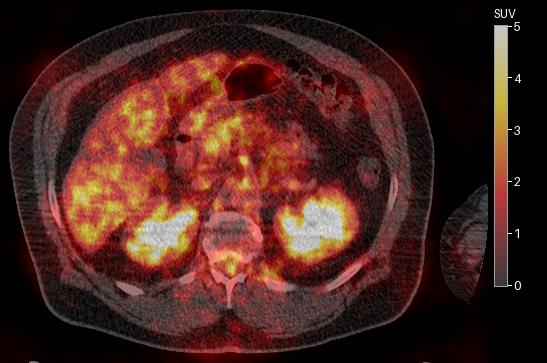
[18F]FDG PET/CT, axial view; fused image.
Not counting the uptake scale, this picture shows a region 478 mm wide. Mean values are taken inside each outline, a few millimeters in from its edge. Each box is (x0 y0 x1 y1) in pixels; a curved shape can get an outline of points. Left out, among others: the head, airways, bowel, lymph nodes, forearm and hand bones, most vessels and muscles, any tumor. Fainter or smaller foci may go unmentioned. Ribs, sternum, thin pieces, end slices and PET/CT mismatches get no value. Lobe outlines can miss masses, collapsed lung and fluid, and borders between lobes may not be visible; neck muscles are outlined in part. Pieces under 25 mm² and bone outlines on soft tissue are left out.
The slice passes through the abdomen.
Outlined structures:
Gallbladder: (128 141 164 173); SUVmean 1.0
Left kidney: (274 187 357 263); SUVmean 4.9
Right kidney: (120 196 199 266); SUVmean 4.5
Liver: outline 209,53 222,53 225,58 204,83 185,92 171,92 164,88 168,118 153,144 144,143 134,136 127,145 128,158 148,177 145,200 131,210 97,249 84,250 69,229 61,193 61,184 84,131 101,107 121,91 144,80 159,79 169,68; SUVmean 2.3
Pancreas: (197 114 251 161); SUVmean 2.9
Stomach: (183 60 280 129); SUVmean 1.3; within 1 cm of its outline or inside it: peak SUV 4.6 in this picture
Aorta: (229 179 260 209); SUVmean 1.9
Inferior vena cava: (191 174 214 190); SUVmean 2.2
Portal and splenic vein: (218 137 230 153)
Left deep back muscles: (235 284 321 330); SUVmean 0.5
Right deep back muscles: (140 284 222 327); SUVmean 0.5
Vertebrae (parts of two levels): (206 213 262 241) and outline 206,239 221,253 230,251 243,257 250,256 250,260 241,261 234,256 226,256 220,260 211,261 203,249 203,241 and outline 212,271 216,271 228,279 238,274 244,274 244,280 237,281 231,288 230,307 228,307 226,285 222,281 215,280
Right ribs: (49 179 59 223) and (178 273 194 283) and (115 281 142 294)
Left ribs: (389 174 397 206) and (328 262 361 289) and (264 278 296 290)
On PET there is increased uptake at (283 201 343 253), in or next to the left kidney (peak above SUV 5, the top of the scale). On PET there is increased uptake at (128 211 193 260), in or next to the right kidney (peak above SUV 5, the top of the scale).